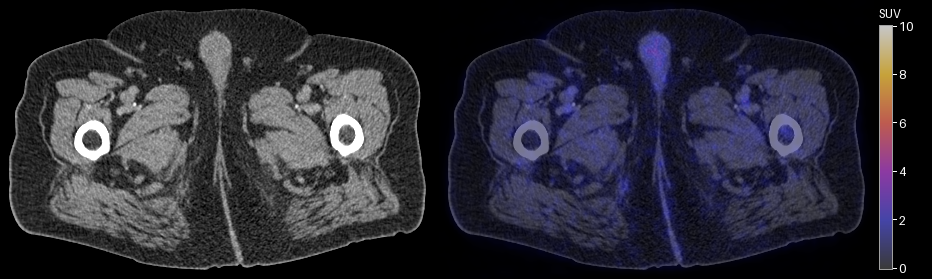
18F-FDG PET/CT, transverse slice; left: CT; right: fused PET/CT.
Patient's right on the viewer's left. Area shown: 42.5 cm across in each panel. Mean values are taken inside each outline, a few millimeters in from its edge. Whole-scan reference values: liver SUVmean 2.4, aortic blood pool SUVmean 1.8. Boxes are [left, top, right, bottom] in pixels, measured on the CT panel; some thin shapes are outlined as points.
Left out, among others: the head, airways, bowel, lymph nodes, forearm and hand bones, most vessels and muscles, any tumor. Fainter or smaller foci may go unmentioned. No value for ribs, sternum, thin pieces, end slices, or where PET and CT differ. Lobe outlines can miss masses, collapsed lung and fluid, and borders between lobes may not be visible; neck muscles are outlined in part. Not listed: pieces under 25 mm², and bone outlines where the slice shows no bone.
Level of the upper thighs, below the pelvic bones.
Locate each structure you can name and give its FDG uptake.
[{"structure": "left gluteus maximus", "location": "[294, 174, 387, 233]", "uptake": "SUVmean about 0.4"}, {"structure": "right gluteus maximus", "location": "[58, 180, 184, 246]", "uptake": "SUVmean about 0.6"}, {"structure": "left femur", "location": "[330, 114, 363, 155]", "uptake": "SUVmean about 1.0"}, {"structure": "right femur", "location": "[74, 120, 109, 160]", "uptake": "SUVmean about 0.7"}]